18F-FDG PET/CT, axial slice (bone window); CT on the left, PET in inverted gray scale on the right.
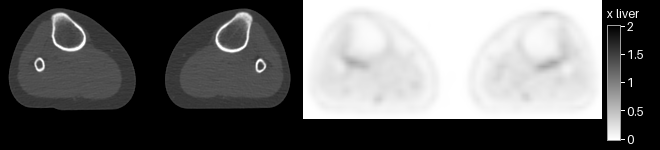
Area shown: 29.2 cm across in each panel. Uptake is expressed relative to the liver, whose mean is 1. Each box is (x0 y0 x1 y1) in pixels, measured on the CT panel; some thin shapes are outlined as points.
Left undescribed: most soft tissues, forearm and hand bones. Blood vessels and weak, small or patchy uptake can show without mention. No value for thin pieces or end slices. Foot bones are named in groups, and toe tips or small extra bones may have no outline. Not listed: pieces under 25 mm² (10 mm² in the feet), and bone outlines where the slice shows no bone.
The slice passes through the lower legs.
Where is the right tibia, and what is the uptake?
At (51 12 86 52); mean uptake 0.1 times the liver's.
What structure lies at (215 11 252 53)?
Left tibia, mean uptake 0.1 times the liver's.
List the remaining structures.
Left fibula: (255 58 266 73)
Right fibula: (34 57 44 72)